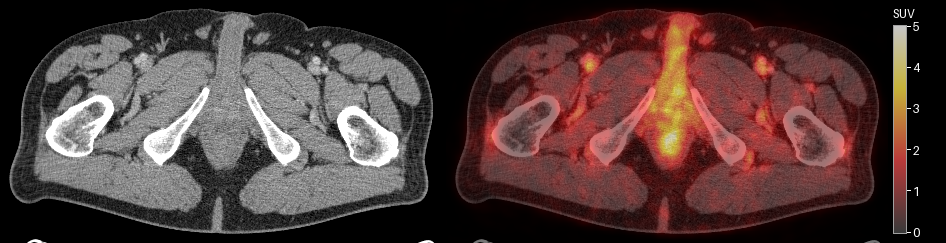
[18F]FDG PET/CT, axial view; CT on the left, PET fused with CT on the right.
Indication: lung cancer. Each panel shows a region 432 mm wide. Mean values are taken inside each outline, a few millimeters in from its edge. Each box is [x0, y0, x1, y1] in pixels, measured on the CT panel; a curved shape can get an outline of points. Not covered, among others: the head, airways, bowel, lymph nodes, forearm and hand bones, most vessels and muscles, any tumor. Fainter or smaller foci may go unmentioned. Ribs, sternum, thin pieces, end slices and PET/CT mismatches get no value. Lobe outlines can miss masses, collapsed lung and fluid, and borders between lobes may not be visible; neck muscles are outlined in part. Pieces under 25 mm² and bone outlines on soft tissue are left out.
The slice passes through the pelvis.
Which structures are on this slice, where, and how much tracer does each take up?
Left gluteus maximus, [243, 166, 399, 211], SUVmean about 0.7. The right gluteus maximus is at [41, 156, 197, 208], SUVmean about 0.7. The left iliopsoas is at [326, 73, 359, 105], SUVmean about 0.9. Right iliopsoas, [97, 61, 131, 94], SUVmean about 0.8. Left inferior pubic (ischiopubic) ramus and ischium, outline 245,87 253,92 268,119 299,144 299,154 287,165 280,163 269,148 268,138 246,100, SUVmean about 1.3. Right inferior pubic (ischiopubic) ramus and ischium outline 205,87 208,87 207,99 180,133 173,154 160,165 155,162 144,149 144,138 165,129 184,115: SUVmean about 1.0. Left femur [337, 105, 397, 166]: SUVmean about 0.7. Right femur [46, 95, 113, 156]: SUVmean about 0.6.